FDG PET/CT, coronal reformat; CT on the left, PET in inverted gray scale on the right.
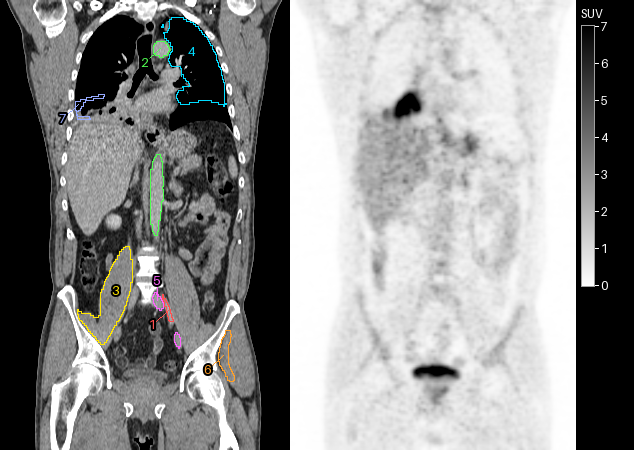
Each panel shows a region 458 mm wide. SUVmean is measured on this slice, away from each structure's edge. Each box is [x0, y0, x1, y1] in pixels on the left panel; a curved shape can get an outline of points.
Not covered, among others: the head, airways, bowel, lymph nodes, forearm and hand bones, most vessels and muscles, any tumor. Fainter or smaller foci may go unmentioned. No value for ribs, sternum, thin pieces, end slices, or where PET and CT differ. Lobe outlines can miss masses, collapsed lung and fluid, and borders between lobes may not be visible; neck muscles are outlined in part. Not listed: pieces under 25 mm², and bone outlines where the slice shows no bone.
The plane lies in the middle of the trunk.
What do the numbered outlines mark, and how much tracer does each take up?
1: left iliac artery
2: aorta, SUVmean 1.8, below the liver
3: right iliopsoas, SUVmean 0.8
4: left upper lobe, SUVmean 0.5, well below the liver
5: left iliac vein
6: left gluteus minimus, SUVmean 0.8
7: right middle lobe
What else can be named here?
Left adrenal gland: [168, 172, 181, 196]
Right adrenal gland: [129, 165, 138, 186]
Urinary bladder: [123, 367, 166, 380]; peak above SUV 7, the top of the scale
Right kidney: [104, 214, 120, 228]
Liver: [66, 120, 138, 235]; SUVmean 2.3
Left lower lobe: [169, 101, 230, 130]; SUVmean 0.5, well below the liver
Right lower lobe: outline 105,94 111,95 103,101 101,106 98,108 97,106 89,108 82,115 81,109 86,101 103,99 and [125, 118, 132, 125]
Right upper lobe: [75, 17, 141, 100]; SUVmean 0.6, well below the liver
Pancreas: [178, 156, 201, 173]; SUVmean 1.2, below the liver
Spleen: [227, 156, 237, 177]
Stomach: [167, 129, 195, 158]; SUVmean 2.9; within 1 cm of its outline or inside it: peak SUV 4.9 in this picture
Left atrium: [137, 90, 167, 111]; SUVmean 1.5, below the liver
Right iliac vein: [127, 287, 138, 308] and [114, 326, 120, 340]; SUVmean 1.4, below the liver
Inferior vena cava: [135, 146, 138, 160] and [136, 221, 139, 230]
Portal and splenic vein: [173, 167, 179, 173]
Pulmonary artery: [162, 69, 177, 81] and [121, 88, 127, 95]; SUVmean 1.8, below the liver
Left gluteus medius: [230, 315, 250, 378]; SUVmean 0.8
Right gluteus medius: [42, 302, 64, 381]; SUVmean 0.9
Right gluteus minimus: outline 67,311 74,328 76,344 69,365 56,376 67,344 68,337 65,327 65,313; SUVmean 0.8
Left iliopsoas: [166, 255, 224, 350]; SUVmean 0.8
Left ilium and acetabulum: outline 229,300 236,302 239,312 236,312 226,324 224,333 216,347 214,352 215,370 213,372 201,370 191,378 188,376 184,379 182,391 180,391 180,377 187,358 191,352 195,351 220,327 224,318 225,307; SUVmean 1.6
Left inferior pubic (ischiopubic) ramus: [154, 403, 165, 417]
Right ilium and acetabulum: outline 65,285 70,285 73,291 74,310 78,320 102,349 108,367 110,387 107,387 105,379 101,380 100,375 92,368 73,365 79,350 79,343 70,311 62,298 57,295 57,292; SUVmean 1.5
Right inferior pubic (ischiopubic) ramus: [124, 403, 132, 415]
Left clavicle: [186, 0, 195, 5]
Right clavicle: [90, 0, 100, 10]; SUVmean 0.6
Left femur: outline 200,369 209,369 217,373 220,379 224,394 224,417 234,435 237,449 219,449 221,433 218,412 213,406 200,400 198,395 191,398 188,393 188,381 192,373; SUVmean 0.6
Right femur: [50, 364, 101, 449]; SUVmean 0.7
Left humerus: [227, 0, 254, 16]; SUVmean 0.5
Right humerus: [33, 0, 66, 27]; SUVmean 0.5
Right scapula: [46, 19, 64, 38] and [74, 2, 80, 10]; SUVmean 1.4
Vertebrae (parts of four levels): [120, 0, 156, 20] and [142, 246, 152, 250] and [136, 257, 158, 276] and [136, 283, 162, 303]; SUVmean 2.3
Right ribs: outline 119,0 125,6 130,8 123,8 122,10 115,12 109,18 100,20 107,11 112,9 115,4 119,3 and [82, 32, 91, 42] and [76, 52, 80, 63] and [71, 71, 76, 80] and [68, 90, 72, 98] and [68, 111, 72, 121] and [67, 127, 70, 140] and [62, 154, 66, 162] and [60, 176, 64, 185] and [62, 199, 66, 209] and [68, 229, 73, 237]
Left ribs: [158, 4, 166, 8] and [180, 9, 199, 23] and [205, 32, 213, 38] and [215, 47, 221, 55] and [221, 64, 226, 72] and [227, 84, 230, 95] and [229, 105, 233, 115] and [233, 126, 239, 140] and [239, 152, 243, 162] and [239, 176, 242, 186] and [236, 208, 240, 220]
An area of increased uptake lies in the chest, right of the midline, next to the right lower lobe and the right upper lobe, covering [93, 90, 132, 119]; peak above SUV 7, the top of the scale.